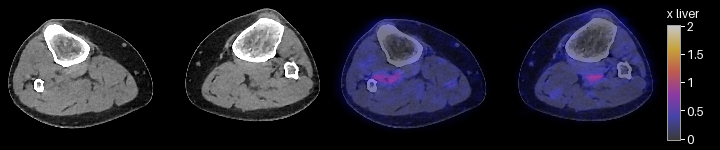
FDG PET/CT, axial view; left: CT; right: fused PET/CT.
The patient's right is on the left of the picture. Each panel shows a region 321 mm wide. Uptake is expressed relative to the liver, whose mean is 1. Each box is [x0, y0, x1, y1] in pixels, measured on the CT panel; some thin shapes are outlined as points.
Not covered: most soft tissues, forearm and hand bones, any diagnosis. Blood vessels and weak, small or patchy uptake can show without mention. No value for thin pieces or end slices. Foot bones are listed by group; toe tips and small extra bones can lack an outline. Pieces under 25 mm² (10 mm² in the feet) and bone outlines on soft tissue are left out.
The slice passes through the lower legs.
Left fibula: [285, 62, 298, 78]. Right fibula: [34, 79, 43, 91]. Left tibia, [233, 17, 283, 62], mean uptake 0.1 times the liver's. Right tibia [44, 23, 89, 67]: mean uptake 0.1 times the liver's.